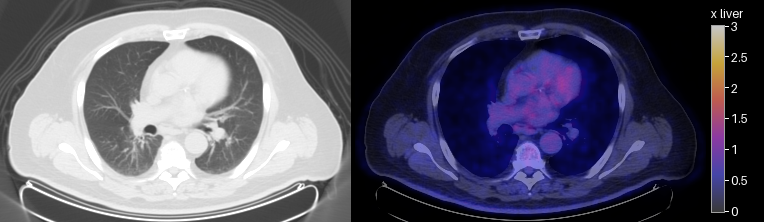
[18F]FDG PET/CT, transverse slice (lung window); CT on the left, PET fused with CT on the right.
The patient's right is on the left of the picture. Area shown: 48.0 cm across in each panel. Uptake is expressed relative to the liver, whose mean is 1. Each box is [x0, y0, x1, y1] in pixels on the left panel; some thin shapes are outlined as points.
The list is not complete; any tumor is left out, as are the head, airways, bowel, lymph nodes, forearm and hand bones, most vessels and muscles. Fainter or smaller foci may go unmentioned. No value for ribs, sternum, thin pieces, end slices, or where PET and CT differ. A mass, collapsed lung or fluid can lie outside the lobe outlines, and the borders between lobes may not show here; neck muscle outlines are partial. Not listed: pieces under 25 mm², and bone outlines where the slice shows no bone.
Thoracic level.
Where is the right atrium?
At [151, 69, 158, 83].
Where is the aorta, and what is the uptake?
At [185, 132, 207, 154] and [156, 73, 178, 94]; mean uptake 0.8 times the liver's.
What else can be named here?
Left scapula: outline 281,141 287,141 287,146 284,149 276,151 260,168 244,178 245,174 255,170 264,163
Myocardium: [198, 67, 224, 97]
Main pulmonary artery: [172, 52, 207, 82]; mean uptake 0.7 times the liver's
Left ribs: [231, 37, 256, 56] and [263, 85, 269, 111] and outline 254,147 256,147 255,153 247,166 238,175 230,178 229,176 and [186, 162, 191, 174]
Right scapula: outline 62,143 69,145 74,150 79,161 88,169 96,172 101,179 84,168 72,153 62,150 59,147
Right deep back muscles: [144, 182, 170, 195]; mean uptake 0.5 times the liver's
Left deep back muscles: [178, 181, 204, 194]; mean uptake 0.5 times the liver's
Left atrium: [173, 100, 194, 118]
Right lower lobe: [86, 119, 162, 175]; mean uptake 0.4 times the liver's
Left lower lobe: [194, 126, 258, 174]; mean uptake 0.4 times the liver's
Vertebrae (parts of two levels): [162, 143, 185, 168] and [162, 172, 169, 176] and [178, 172, 185, 176] and [160, 175, 188, 188]; mean uptake 0.8 times the liver's
Right upper lobe: [91, 40, 168, 71] and [85, 116, 100, 121]
Right middle lobe: [84, 62, 146, 125]; mean uptake 0.3 times the liver's
Right ribs: [94, 42, 116, 59] and [78, 83, 83, 106] and outline 87,140 92,146 99,160 101,170 93,161 87,150 85,143 and [156, 170, 161, 175]
Left upper lobe: [185, 35, 263, 129]; mean uptake 0.3 times the liver's
Pulmonary artery: [140, 111, 164, 123]
Sternum: [163, 30, 185, 39]